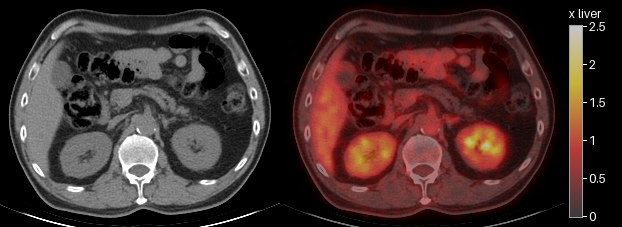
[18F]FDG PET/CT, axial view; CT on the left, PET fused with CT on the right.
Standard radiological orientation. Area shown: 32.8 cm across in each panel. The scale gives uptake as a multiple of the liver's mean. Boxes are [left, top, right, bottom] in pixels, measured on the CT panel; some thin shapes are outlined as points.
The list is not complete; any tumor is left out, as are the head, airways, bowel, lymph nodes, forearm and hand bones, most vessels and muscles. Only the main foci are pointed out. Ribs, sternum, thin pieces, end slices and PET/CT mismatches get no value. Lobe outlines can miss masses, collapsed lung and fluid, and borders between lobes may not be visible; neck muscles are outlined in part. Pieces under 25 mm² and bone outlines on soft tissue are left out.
The slice passes through the abdomen.
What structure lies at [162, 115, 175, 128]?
Left adrenal gland.
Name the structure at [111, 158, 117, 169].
Right psoas.
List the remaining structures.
Right ribs: [29, 72, 35, 79] and [21, 94, 26, 106] and [20, 126, 25, 140] and [33, 164, 43, 175] and [68, 187, 83, 191]
Aorta: [134, 115, 156, 134]; mean uptake 0.8 times the liver's
Gallbladder: [51, 61, 70, 87]; mean uptake 0.4 times the liver's
Liver: [26, 43, 63, 171]; mean uptake on this slice 1.0 times the whole liver's mean
Inferior vena cava: [110, 115, 123, 125]
Right deep back muscles: [78, 182, 135, 205]; mean uptake 0.4 times the liver's
Pancreas: outline 146,85 162,89 174,99 176,107 186,108 187,113 171,111 166,107 165,98 162,100 150,92 125,96 122,101 124,106 118,109 111,104 111,92 114,89 142,89
Right kidney: [60, 132, 111, 177]; mean uptake 1.3 times the liver's
Vertebra: [119, 135, 157, 203]; mean uptake 0.4 times the liver's
Left deep back muscles: [145, 178, 203, 203]; mean uptake 0.3 times the liver's
Left psoas: [161, 156, 165, 165]
Left ribs: [250, 88, 256, 99] and [253, 121, 259, 134] and [235, 159, 246, 170] and [200, 180, 215, 184]
Left kidney: [171, 124, 220, 169]; mean uptake 1.2 times the liver's
Portal and splenic vein: [144, 93, 165, 107] and [123, 97, 130, 105]
Increased uptake in or close to the left kidney lies at [183, 140, 188, 144] and [199, 143, 204, 149]; highest among them: peak above 2.5 times the liver's mean, the top of the scale.